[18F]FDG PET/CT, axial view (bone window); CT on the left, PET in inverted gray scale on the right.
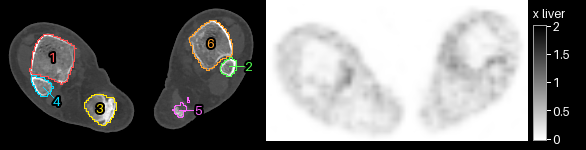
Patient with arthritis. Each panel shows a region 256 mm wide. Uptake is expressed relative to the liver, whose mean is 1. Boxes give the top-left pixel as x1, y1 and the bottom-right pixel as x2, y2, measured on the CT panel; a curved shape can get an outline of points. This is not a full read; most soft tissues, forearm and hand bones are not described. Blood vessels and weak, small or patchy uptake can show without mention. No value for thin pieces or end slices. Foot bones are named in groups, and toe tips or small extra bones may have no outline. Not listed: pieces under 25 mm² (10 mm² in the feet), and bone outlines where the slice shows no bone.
The slice passes through the ankles or feet.
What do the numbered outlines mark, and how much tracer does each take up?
1: right tibia, about 0.1 x liver
2: left fibula, about 0.3 x liver
3: right tarsal bones, about 0.1 x liver
4: right fibula, about 0.2 x liver
5: left tarsal bones
6: left tibia, about 0.1 x liver